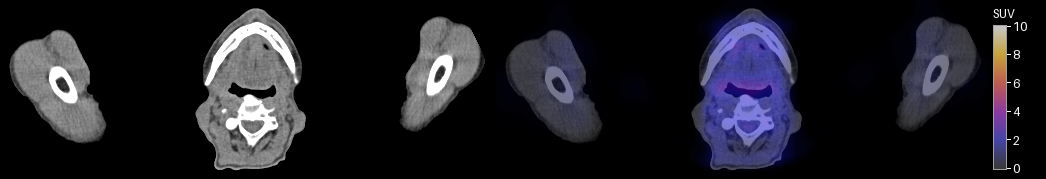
18F-FDG PET/CT, transverse slice; left: CT; right: fused PET/CT.
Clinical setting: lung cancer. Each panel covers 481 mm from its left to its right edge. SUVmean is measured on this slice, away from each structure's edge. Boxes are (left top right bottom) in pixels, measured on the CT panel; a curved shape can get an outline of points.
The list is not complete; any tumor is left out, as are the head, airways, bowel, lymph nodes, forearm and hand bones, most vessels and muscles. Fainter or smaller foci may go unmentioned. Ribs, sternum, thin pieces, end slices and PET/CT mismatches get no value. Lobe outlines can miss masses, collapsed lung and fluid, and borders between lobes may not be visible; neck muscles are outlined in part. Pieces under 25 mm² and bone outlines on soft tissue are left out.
Level of the upper cervical spine.
The left humerus is at (427 53 452 94), SUVmean 0.5. Right humerus, (49 66 76 102), SUVmean 0.5. The cervical vertebrae (parts of two levels) are at (245 96 259 106) and outline 242,104 246,113 254,113 260,105 271,110 267,115 274,117 278,124 263,133 254,144 248,143 240,125 248,133 256,133 265,124 264,119 242,118 233,129 226,126 226,120 239,118.